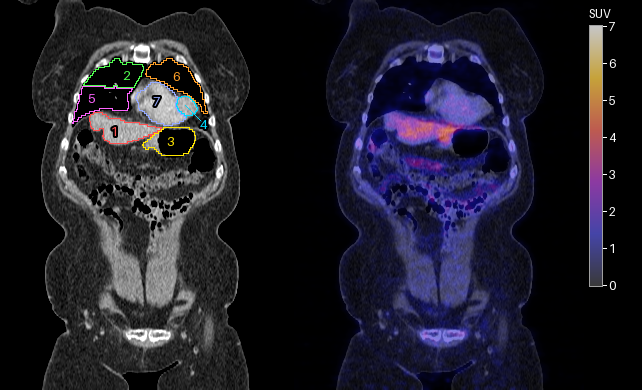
18F-FDG PET/CT, coronal slice; CT on the left, PET fused with CT on the right.
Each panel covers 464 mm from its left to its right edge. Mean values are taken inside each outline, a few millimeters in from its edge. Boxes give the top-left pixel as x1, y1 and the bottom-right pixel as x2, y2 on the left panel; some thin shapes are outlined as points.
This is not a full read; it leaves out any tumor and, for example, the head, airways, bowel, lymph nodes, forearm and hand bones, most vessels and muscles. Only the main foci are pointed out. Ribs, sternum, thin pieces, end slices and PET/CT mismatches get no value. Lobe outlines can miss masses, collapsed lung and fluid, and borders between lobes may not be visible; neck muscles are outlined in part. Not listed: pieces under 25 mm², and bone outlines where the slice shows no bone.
The plane lies in the front part of the trunk.
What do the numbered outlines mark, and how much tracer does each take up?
1: liver, mean SUV 3.0
2: upper lobe of the right lung, mean SUV 0.4
3: stomach with its contents, mean SUV 0.6
4: heart muscle
5: middle lobe of the right lung, mean SUV 0.5
6: upper lobe of the left lung, mean SUV 0.4
7: right ventricle, mean SUV 1.5
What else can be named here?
Left pubic bone near the pubic tubercle: x1=148 y1=330 x2=169 y2=342; mean SUV 1.6
Right pubic bone near the pubic tubercle: x1=126 y1=328 x2=146 y2=340; mean SUV 1.4
Sternum: x1=134 y1=45 x2=149 y2=63
Right ribs: x1=95 y1=60 x2=106 y2=66 and x1=81 y1=75 x2=87 y2=81 and x1=74 y1=94 x2=78 y2=102 and x1=68 y1=114 x2=72 y2=121 and x1=62 y1=139 x2=66 y2=147 and x1=59 y1=167 x2=64 y2=171
Left ribs: x1=177 y1=56 x2=186 y2=63 and x1=195 y1=75 x2=200 y2=81 and x1=205 y1=94 x2=208 y2=102 and x1=209 y1=116 x2=214 y2=125 and x1=215 y1=141 x2=219 y2=149 and x1=217 y1=165 x2=222 y2=175